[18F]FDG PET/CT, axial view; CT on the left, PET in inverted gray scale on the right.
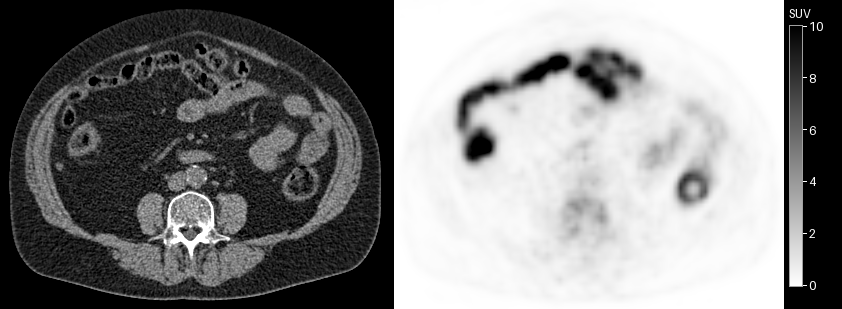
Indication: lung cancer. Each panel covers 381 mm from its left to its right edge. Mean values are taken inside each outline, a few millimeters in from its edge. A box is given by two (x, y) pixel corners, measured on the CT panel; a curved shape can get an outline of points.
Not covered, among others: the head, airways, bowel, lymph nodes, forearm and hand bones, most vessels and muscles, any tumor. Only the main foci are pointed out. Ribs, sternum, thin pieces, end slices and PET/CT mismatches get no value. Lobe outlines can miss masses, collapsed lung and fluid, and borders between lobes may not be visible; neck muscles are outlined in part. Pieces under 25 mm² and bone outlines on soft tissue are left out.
Abdomen.
Aorta, (186, 165)-(206, 186), SUVmean 1.9. Inferior vena cava (169, 173)-(185, 191): SUVmean 1.2. The left deep back muscles are at (198, 244)-(257, 283), SUVmean 0.7. Right deep back muscles (121, 247)-(186, 283): SUVmean 0.7. The left psoas is at (219, 195)-(245, 232), SUVmean 0.9. Right psoas (138, 193)-(162, 232): SUVmean 0.9. Vertebra (150, 192)-(229, 257): SUVmean 2.9.
There is increased uptake outside the named organs at (63, 48)-(248, 162) and (283, 169)-(314, 203) (highest among them: peak above SUV 10, the top of the scale).